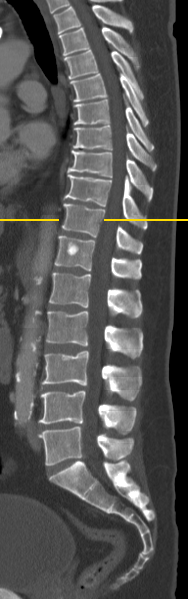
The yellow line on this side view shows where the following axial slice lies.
Level: T11.
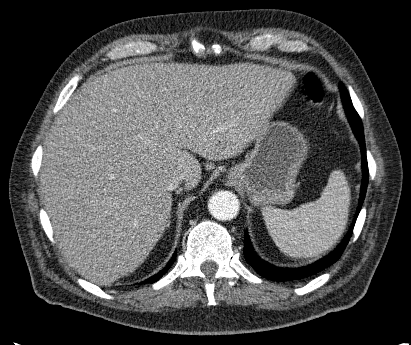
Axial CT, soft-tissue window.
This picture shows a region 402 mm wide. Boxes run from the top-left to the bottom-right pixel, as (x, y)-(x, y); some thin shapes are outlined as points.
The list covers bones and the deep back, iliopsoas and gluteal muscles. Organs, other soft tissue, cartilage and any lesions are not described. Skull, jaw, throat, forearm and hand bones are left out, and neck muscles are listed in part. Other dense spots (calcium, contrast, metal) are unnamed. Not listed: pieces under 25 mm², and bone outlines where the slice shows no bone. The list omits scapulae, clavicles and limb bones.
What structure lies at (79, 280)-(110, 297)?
Right 10th rib.
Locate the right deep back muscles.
At (142, 283)-(204, 308).
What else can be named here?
Left 9th rib: (353, 209)-(364, 240)
Part of T10: (205, 284)-(215, 303)
T11 vertebra: (182, 221)-(236, 277)
Left deep back muscles: (216, 283)-(279, 305)
Left 10th rib: (296, 275)-(327, 294)
Left 8th rib: (367, 152)-(375, 177)
Right 8th rib: (33, 146)-(41, 173)
Right 11th rib: outline (181, 256) (185, 262) (184, 269) (171, 281) (154, 288) (154, 284) (173, 270)
Left 11th rib: (231, 254)-(259, 282)
Right 9th rib: (40, 209)-(52, 240)
Right 7th rib: (54, 78)-(76, 111)
Left 7th rib: (350, 87)-(363, 116)